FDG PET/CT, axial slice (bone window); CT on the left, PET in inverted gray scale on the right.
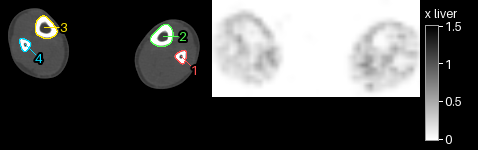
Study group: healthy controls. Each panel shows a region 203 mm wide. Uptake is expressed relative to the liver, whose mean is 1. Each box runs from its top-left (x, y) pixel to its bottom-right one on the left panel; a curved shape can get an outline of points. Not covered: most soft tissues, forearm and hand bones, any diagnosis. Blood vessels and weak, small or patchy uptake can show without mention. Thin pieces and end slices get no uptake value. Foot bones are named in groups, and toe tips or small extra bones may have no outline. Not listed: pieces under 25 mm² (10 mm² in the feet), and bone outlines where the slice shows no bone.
The slice passes through the lower legs.
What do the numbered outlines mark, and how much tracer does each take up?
1: left fibula
2: left tibia, mean uptake 0.2 times the liver's
3: right tibia, mean uptake 0.2 times the liver's
4: right fibula